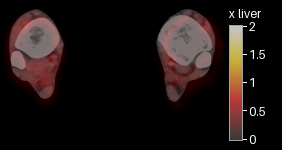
18F-FDG PET/CT, transverse slice; PET fused with CT.
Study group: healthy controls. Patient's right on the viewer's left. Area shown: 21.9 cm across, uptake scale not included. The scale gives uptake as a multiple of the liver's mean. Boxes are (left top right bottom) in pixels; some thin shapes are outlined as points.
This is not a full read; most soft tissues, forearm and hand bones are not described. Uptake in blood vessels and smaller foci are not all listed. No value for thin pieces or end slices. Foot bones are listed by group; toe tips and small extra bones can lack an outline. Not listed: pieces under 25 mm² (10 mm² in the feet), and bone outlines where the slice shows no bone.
Lower legs.
Structures:
Left fibula: (195 52 210 67)
Right fibula: (11 50 24 68)
Left tibia: (159 15 211 64); mean uptake 0.1 times the liver's
Right tibia: (15 18 59 58); mean uptake 0.1 times the liver's